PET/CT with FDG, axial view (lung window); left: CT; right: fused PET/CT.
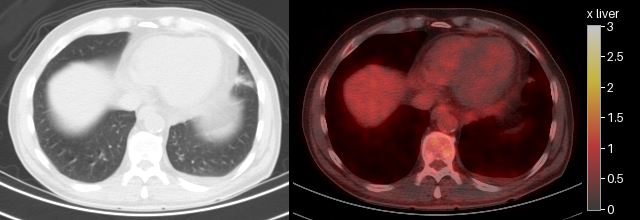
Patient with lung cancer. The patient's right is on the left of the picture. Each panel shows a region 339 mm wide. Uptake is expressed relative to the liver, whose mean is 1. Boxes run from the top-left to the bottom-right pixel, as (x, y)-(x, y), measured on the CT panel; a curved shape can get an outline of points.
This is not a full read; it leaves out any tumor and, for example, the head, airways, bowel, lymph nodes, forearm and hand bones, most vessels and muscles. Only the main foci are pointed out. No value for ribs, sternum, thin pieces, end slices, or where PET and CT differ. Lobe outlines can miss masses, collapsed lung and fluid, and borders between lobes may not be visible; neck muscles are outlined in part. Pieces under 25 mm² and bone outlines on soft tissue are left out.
Level of the lung bases and upper abdomen.
Structures:
Liver: (52, 65)-(111, 124); mean uptake on this slice 1.0 times the whole liver's mean
Lower lobe of the left lung: (166, 87)-(258, 179); about 0.3 x liver
Lower lobe of the right lung: (32, 70)-(135, 182); about 0.3 x liver
Middle lobe of the right lung: (44, 32)-(130, 71); about 0.2 x liver
Upper lobe of the left lung: (234, 57)-(257, 95)
Heart muscle: outline (197, 38) (210, 39) (220, 49) (220, 74) (212, 89) (199, 102) (183, 108) (172, 106) (160, 94) (158, 83) (176, 55); about 0.4 x liver
Right atrium: (119, 70)-(147, 98)
Left ventricle: (172, 43)-(216, 95); about 0.6 x liver
Right ventricle: (131, 36)-(195, 86); about 0.7 x liver
Aorta: (144, 113)-(165, 132); about 0.8 x liver
IVC: (118, 93)-(139, 109)
Left paraspinal muscles: (148, 180)-(187, 199); about 0.3 x liver
Right paraspinal muscles: (106, 179)-(140, 198); about 0.3 x liver
Sternum: (139, 22)-(155, 26)
Vertebrae (parts of two levels): (122, 133)-(167, 184) and (142, 188)-(146, 197); about 1.1 x liver
Right ribs: (49, 42)-(62, 57) and (27, 78)-(34, 97) and (28, 116)-(34, 133) and (36, 150)-(48, 168) and (74, 185)-(99, 191)
Left ribs: (230, 39)-(245, 57) and (258, 81)-(263, 102) and (256, 121)-(262, 139) and (234, 153)-(254, 178) and (179, 179)-(205, 191)